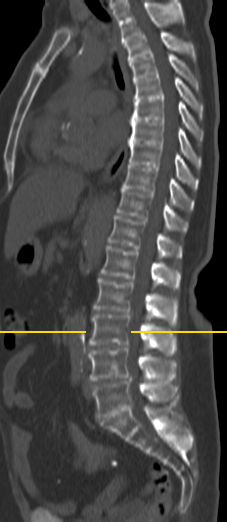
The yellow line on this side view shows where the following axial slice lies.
The line crosses the L3 vertebral body.
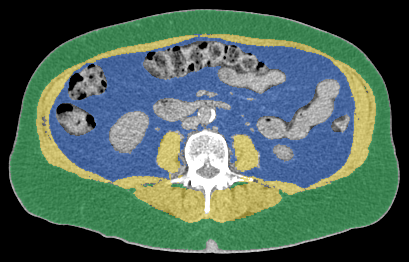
Transverse CT slice, soft-tissue window, with three tissues tinted.
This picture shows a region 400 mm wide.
Cross-sectional areas at the third lumbar vertebra:
Blue: visceral fat, 201 cm²
Yellow: skeletal muscle, 112 cm²
Green: subcutaneous fat, 270 cm²